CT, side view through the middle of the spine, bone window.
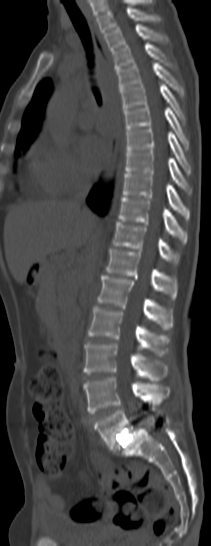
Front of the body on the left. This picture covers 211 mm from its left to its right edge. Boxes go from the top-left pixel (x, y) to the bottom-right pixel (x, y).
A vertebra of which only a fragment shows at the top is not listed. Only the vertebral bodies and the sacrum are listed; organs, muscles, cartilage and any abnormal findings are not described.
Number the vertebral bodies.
[{"structure": "C7", "location": "(93, 0) to (107, 11) (cut by the top edge)"}, {"structure": "T1", "location": "(99, 15) to (113, 29)"}, {"structure": "T2", "location": "(105, 32) to (122, 47)"}, {"structure": "T3", "location": "(114, 49) to (130, 65)"}, {"structure": "T4", "location": "(118, 69) to (139, 85)"}, {"structure": "T5", "location": "(121, 87) to (147, 106)"}, {"structure": "T6", "location": "(126, 108) to (150, 125)"}, {"structure": "T7", "location": "(128, 129) to (152, 147)"}, {"structure": "T8", "location": "(126, 153) to (152, 170)"}, {"structure": "T9", "location": "(123, 174) to (150, 194)"}, {"structure": "T10", "location": "(120, 199) to (147, 221)"}, {"structure": "T11", "location": "(114, 225) to (143, 248)"}, {"structure": "T12", "location": "(108, 249) to (139, 275)"}, {"structure": "L1", "location": "(99, 278) to (131, 305)"}, {"structure": "L2", "location": "(90, 309) to (120, 337)"}, {"structure": "L3", "location": "(85, 345) to (116, 371)"}, {"structure": "L4", "location": "(84, 378) to (119, 410)"}, {"structure": "L5", "location": "(97, 411) to (127, 443)"}, {"structure": "sacrum and coccyx", "location": "(121, 426) to (197, 536)"}]